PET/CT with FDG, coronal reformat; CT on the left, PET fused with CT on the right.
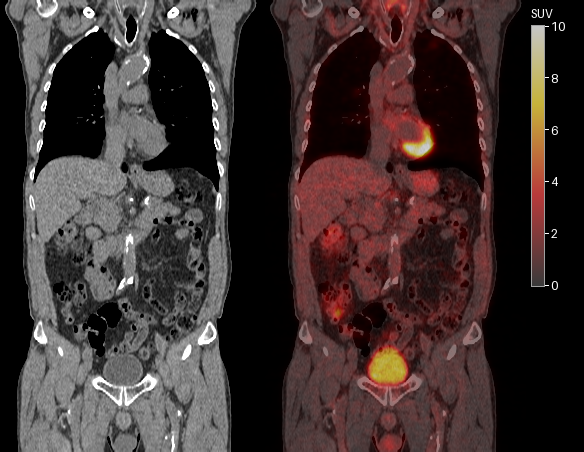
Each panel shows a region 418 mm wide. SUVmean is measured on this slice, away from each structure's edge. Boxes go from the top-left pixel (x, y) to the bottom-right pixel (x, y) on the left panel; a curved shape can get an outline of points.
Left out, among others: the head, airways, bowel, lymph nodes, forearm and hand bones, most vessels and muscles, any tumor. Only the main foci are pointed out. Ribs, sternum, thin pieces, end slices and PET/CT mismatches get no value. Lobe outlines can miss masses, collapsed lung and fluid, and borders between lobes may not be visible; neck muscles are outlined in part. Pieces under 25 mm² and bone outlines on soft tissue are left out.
The plane lies in the middle of the trunk.
Structures:
- Urinary bladder: (103, 354) to (142, 385); peak SUV 8.3 in this picture
- Liver: (34, 158) to (125, 241); SUVmean 1.9
- Left lower lobe: (144, 135) to (218, 188); SUVmean 0.3
- Right lower lobe: (34, 133) to (101, 179) and (123, 165) to (125, 170); SUVmean 0.4
- Right middle lobe: (43, 107) to (103, 140); SUVmean 0.5
- Left upper lobe: (149, 30) to (212, 153); SUVmean 0.4
- Right upper lobe: (45, 30) to (113, 113); SUVmean 0.4
- Pancreas: (95, 201) to (119, 232) and (145, 197) to (162, 209); SUVmean 1.8
- Stomach: (135, 171) to (173, 196); SUVmean 2.5
- Right thyroid lobe: (118, 15) to (124, 25)
- Myocardium: (138, 124) to (167, 157); SUVmean 8.6
- Left atrium: (120, 114) to (150, 142); SUVmean 1.6
- Right atrium: (105, 118) to (127, 147); SUVmean 1.2
- Left ventricle: (141, 126) to (158, 147); SUVmean 3.3
- Aorta: (119, 56) to (146, 87) and (123, 234) to (134, 278); SUVmean 1.4
- Left iliac artery: (156, 341) to (164, 353)
- Right common iliac artery: (116, 279) to (127, 292)
- Right external iliac artery: (82, 347) to (89, 357)
- Left external iliac or femoral vein: (154, 353) to (162, 367)
- Right external iliac or femoral vein: (84, 353) to (91, 370); SUVmean 0.9
- Inferior vena cava: (104, 144) to (124, 175); SUVmean 1.0
- Portal and splenic vein: (80, 193) to (106, 203) and (140, 201) to (146, 205)
- Pulmonary artery: (121, 84) to (147, 102); SUVmean 1.5
- Left iliopsoas: (163, 326) to (202, 402); SUVmean 0.8
- Right iliopsoas: (48, 332) to (80, 404); SUVmean 0.8
- Left pubic bone: (124, 373) to (157, 406); SUVmean 1.6
- Left ilium: (198, 321) to (215, 344) and (182, 345) to (190, 359); SUVmean 0.8
- Right pubic bone: (91, 375) to (122, 404); SUVmean 1.7
- Right ilium: (33, 321) to (45, 342) and (57, 349) to (61, 353); SUVmean 0.7
- Left clavicle: (168, 8) to (177, 18); SUVmean 0.6
- Right clavicle: (84, 8) to (93, 18); SUVmean 0.9
- Right humerus: (36, 0) to (56, 16); SUVmean 0.4
- Right ribs: (85, 26) to (97, 35) and (62, 45) to (71, 53) and (49, 64) to (54, 72) and (43, 83) to (49, 91) and (41, 101) to (45, 110) and (39, 120) to (44, 130) and (37, 141) to (42, 151) and (29, 167) to (34, 179) and (29, 195) to (33, 209)
- Left ribs: (165, 30) to (178, 38) and (189, 45) to (195, 53) and (202, 62) to (208, 72) and (209, 81) to (214, 91) and (212, 99) to (216, 110) and (212, 118) to (217, 130) and (213, 139) to (219, 149) and (217, 163) to (222, 175) and (216, 193) to (220, 209)
There is a focus of increased uptake in the lower neck, near the midline (peak SUV 4.6 in this picture), at (120, 0) to (140, 12).
Further areas of uptake in the abdomen or pelvis: (69, 308) to (75, 316); peak SUV 5.8 in this picture.